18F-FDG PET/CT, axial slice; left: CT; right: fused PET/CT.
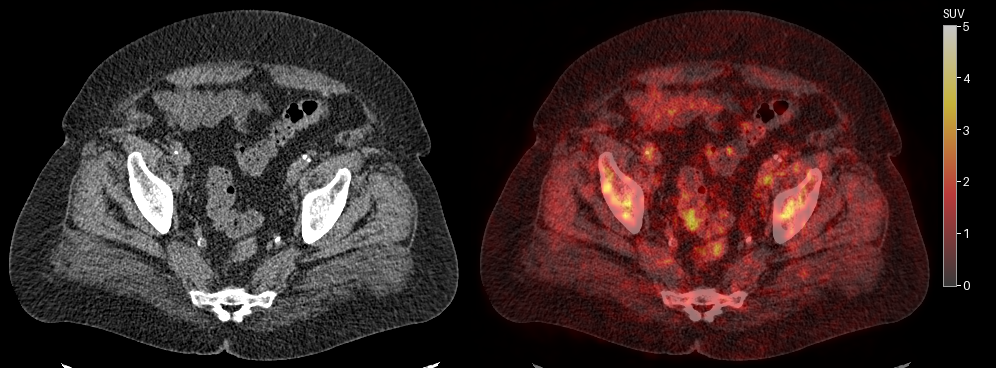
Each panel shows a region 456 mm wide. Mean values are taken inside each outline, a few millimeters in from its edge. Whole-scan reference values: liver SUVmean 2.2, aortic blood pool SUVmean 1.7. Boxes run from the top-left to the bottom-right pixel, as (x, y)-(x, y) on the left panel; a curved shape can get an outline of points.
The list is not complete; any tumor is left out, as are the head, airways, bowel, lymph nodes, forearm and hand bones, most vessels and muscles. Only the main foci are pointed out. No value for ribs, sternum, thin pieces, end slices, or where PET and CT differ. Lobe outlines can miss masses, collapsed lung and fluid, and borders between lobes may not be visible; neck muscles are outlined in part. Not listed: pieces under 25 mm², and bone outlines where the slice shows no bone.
The slice passes through the pelvis.
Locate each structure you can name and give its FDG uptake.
[{"structure": "left external iliac artery", "location": "(295, 154)-(311, 169)"}, {"structure": "right external iliac artery", "location": "(169, 140)-(181, 153)"}, {"structure": "left external iliac vein", "location": "(286, 164)-(299, 184)"}, {"structure": "right external iliac vein", "location": "(177, 150)-(190, 164)"}, {"structure": "left gluteus maximus", "location": "(274, 248)-(408, 321)", "uptake": "mean SUV 0.8"}, {"structure": "right gluteus maximus", "location": "(55, 231)-(188, 318)", "uptake": "mean SUV 0.8"}, {"structure": "left gluteus medius", "location": "(323, 180)-(410, 256)", "uptake": "mean SUV 1.0"}, {"structure": "right gluteus medius", "location": "(72, 165)-(124, 238)", "uptake": "mean SUV 1.2"}, {"structure": "left gluteus minimus", "location": "outline (366, 176) (378, 180) (378, 186) (371, 191) (364, 212) (345, 232) (335, 236) (335, 228) (351, 203) (357, 180)", "uptake": "mean SUV 1.0"}, {"structure": "right gluteus minimus", "location": "outline (108, 154) (116, 159) (125, 193) (147, 226) (132, 223) (106, 190) (103, 157)", "uptake": "mean SUV 1.0"}, {"structure": "left iliopsoas muscle", "location": "(300, 151)-(361, 189)", "uptake": "mean SUV 1.4"}, {"structure": "right iliopsoas muscle", "location": "(123, 137)-(179, 186)", "uptake": "mean SUV 1.0"}, {"structure": "left iliac bone", "location": "(302, 168)-(350, 243)", "uptake": "mean SUV 1.9"}, {"structure": "right iliac bone", "location": "(128, 153)-(171, 233)", "uptake": "mean SUV 2.1"}, {"structure": "sacrum", "location": "(189, 290)-(276, 320)", "uptake": "mean SUV 1.3"}]